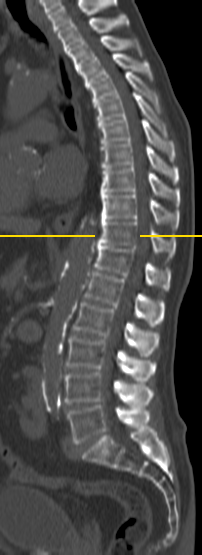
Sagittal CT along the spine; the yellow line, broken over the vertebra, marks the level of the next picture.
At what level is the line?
The line runs through the body of T11.
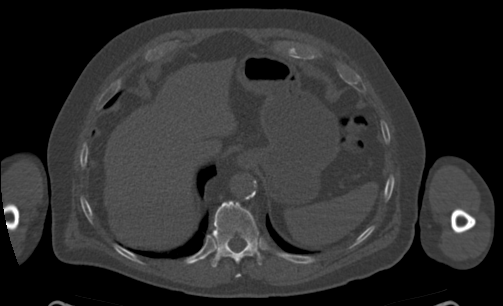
Axial CT, bone window.
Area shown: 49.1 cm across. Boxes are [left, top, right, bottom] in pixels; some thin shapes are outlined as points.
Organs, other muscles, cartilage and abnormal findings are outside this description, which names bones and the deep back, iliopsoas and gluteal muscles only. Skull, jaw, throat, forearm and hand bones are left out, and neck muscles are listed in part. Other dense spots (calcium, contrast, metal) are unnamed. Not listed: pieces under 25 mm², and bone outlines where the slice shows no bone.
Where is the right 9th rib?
At [81, 197, 93, 224].
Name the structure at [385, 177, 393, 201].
Left 9th rib.
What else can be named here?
Left deep back muscles: [243, 259, 303, 282]
T11 vertebra: [211, 202, 263, 267]
Right 10th rib: [115, 245, 145, 264]
Left 7th rib: [349, 75, 365, 91]
Right 7th rib: [97, 85, 117, 108]
Left 11th rib: [274, 251, 313, 262] and [259, 237, 270, 249]
Left humerus: [450, 208, 475, 233]
Left 8th rib: [381, 122, 390, 144]
Right humerus: [4, 203, 19, 230]
Left 10th rib: [348, 226, 373, 248]
Right 8th rib: [81, 143, 86, 168]
Right deep back muscles: [178, 262, 233, 282]
Right 11th rib: outline 209,235 215,243 214,250 201,259 187,262 187,259 201,250